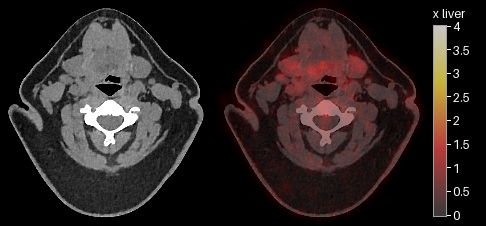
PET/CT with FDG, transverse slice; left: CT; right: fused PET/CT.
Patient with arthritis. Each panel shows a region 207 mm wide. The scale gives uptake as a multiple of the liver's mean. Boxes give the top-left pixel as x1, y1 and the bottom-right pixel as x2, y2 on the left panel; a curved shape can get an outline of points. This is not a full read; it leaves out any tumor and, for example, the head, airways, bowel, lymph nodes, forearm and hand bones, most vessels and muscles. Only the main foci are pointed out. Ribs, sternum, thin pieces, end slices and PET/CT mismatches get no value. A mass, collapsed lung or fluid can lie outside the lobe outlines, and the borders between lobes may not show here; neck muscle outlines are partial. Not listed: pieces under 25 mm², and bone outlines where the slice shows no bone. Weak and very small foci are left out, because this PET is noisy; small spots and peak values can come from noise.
The slice passes through the middle of the neck.
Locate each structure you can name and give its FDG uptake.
| Structure | Location | Uptake |
|---|---|---|
| cervical vertebra | x1=98 y1=100 x2=122 y2=116 and x1=80 y1=107 x2=86 y2=113 and outline 86,115 94,118 104,131 109,132 116,131 126,117 137,115 139,119 136,123 124,126 109,137 103,131 98,130 96,126 86,125 83,120 | about 0.8 x liver |